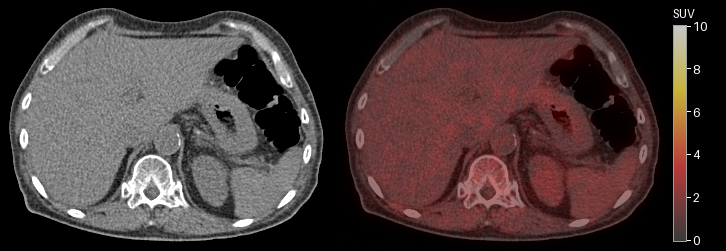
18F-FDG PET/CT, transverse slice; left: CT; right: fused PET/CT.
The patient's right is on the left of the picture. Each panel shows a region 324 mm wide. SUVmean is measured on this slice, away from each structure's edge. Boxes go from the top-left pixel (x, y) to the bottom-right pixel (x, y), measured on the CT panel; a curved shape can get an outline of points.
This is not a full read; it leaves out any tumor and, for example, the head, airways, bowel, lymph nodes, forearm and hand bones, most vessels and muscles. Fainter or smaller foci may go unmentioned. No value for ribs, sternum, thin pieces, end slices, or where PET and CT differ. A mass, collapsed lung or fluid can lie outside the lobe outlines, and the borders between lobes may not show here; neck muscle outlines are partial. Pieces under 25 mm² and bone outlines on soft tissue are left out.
Abdominal level.
Anatomy and uptake:
Left adrenal gland: (193, 136) to (209, 144)
Left kidney: (193, 156) to (227, 206); SUVmean 1.9, above the liver
Liver: (28, 33) to (241, 206); SUVmean 1.4
Spleen: (231, 148) to (301, 216); SUVmean 1.6, similar to the liver
Stomach: (199, 85) to (256, 153); SUVmean 1.5, similar to the liver
Aorta: (154, 127) to (179, 153); SUVmean 1.4, similar to the liver
Inferior vena cava: (123, 128) to (145, 146); SUVmean 1.2, similar to the liver
Portal and splenic vein: (128, 87) to (138, 99)
Left deep back muscles: (157, 208) to (218, 232); SUVmean 1.4
Right deep back muscles: (93, 205) to (147, 226); SUVmean 1.6
Vertebra: (128, 154) to (178, 207); SUVmean 1.9
Right ribs: (42, 60) to (50, 72) and (23, 93) to (30, 107) and (20, 128) to (27, 147) and (33, 176) to (45, 196) and (122, 183) to (130, 197) and (68, 209) to (82, 216)
Left ribs: (280, 76) to (291, 86) and (301, 108) to (307, 122) and (303, 145) to (310, 161) and (173, 183) to (189, 207) and (279, 190) to (295, 207) and (234, 219) to (253, 226)